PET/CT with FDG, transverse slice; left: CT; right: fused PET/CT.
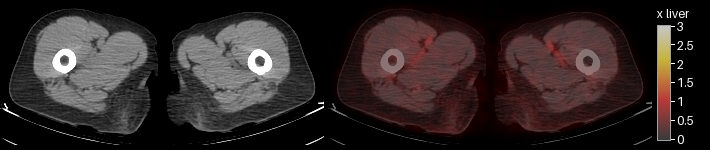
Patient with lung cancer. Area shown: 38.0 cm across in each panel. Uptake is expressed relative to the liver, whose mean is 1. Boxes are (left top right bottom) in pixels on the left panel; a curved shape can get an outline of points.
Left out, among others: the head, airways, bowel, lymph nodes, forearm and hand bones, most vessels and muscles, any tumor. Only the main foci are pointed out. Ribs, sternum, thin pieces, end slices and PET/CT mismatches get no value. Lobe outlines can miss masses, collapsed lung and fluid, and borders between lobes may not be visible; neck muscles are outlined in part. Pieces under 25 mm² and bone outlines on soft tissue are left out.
Level of the upper thighs, below the pelvic bones.
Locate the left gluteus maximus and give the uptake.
At (225 82 271 110); mean uptake 0.3 times the liver's.
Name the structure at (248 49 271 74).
Left femur, mean uptake 0.2 times the liver's.
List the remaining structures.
Right femur: (52 49 75 73); mean uptake 0.3 times the liver's
Right gluteus maximus: (49 84 101 110); mean uptake 0.2 times the liver's